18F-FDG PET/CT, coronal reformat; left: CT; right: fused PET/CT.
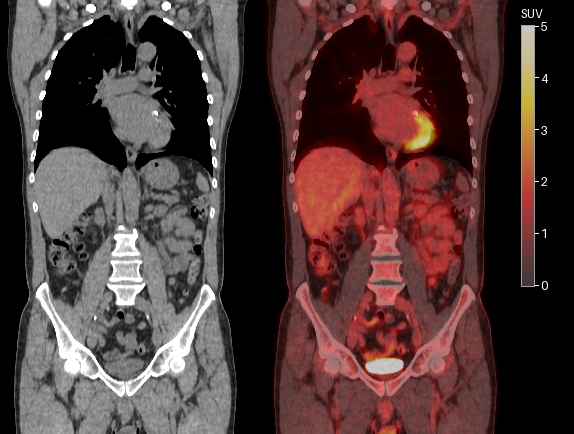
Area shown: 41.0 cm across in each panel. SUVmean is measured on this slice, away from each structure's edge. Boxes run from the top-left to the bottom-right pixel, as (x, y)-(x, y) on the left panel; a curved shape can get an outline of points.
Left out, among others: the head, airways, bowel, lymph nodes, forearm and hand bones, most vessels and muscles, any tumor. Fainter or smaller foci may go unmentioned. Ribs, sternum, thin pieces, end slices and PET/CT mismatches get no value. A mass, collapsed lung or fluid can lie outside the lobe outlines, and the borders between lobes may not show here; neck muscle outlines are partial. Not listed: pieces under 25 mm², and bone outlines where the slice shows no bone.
The plane lies in the middle of the trunk.
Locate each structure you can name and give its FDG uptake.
| Structure | Location | Uptake |
|---|---|---|
| left adrenal gland | (144, 185)-(148, 198) | - |
| urinary bladder | (105, 359)-(142, 377) | peak above SUV 5, the top of the scale |
| liver | (34, 147)-(107, 237) and (110, 168)-(117, 174) | SUVmean 1.9 |
| left lower lobe | outline (182, 138) (191, 140) (204, 152) (210, 154) (211, 174) (203, 163) (192, 156) (186, 155) (154, 156) (137, 167) (136, 161) (140, 154) (141, 156) (142, 154) (146, 156) (147, 154) (165, 152) (171, 149) (177, 140) | SUVmean 0.2 |
| right lower lobe | (34, 112)-(125, 170) | SUVmean 0.5 |
| right middle lobe | (38, 94)-(107, 135) | SUVmean 0.4 |
| left upper lobe | (138, 16)-(209, 153) | SUVmean 0.4 |
| right upper lobe | (43, 16)-(123, 104) | SUVmean 0.4 |
| pancreas | (157, 194)-(178, 202) | SUVmean 1.4 |
| spleen | (196, 173)-(208, 191) | - |
| stomach | (144, 159)-(178, 188) | SUVmean 1.3 |
| myocardium | (148, 112)-(174, 148) | SUVmean 3.7 |
| left atrium | (112, 94)-(154, 141) | SUVmean 1.5 |
| right atrium | (113, 129)-(119, 135) | - |
| left ventricle | (150, 119)-(162, 139) | - |
| aorta | (122, 168)-(139, 223) and (138, 44)-(154, 58) | SUVmean 1.6 |
| left iliac artery | (151, 311)-(156, 324) | - |
| right iliac artery | (88, 310)-(99, 331) | - |
| left iliac vein | (134, 296)-(148, 310) | SUVmean 1.4 |
| left external iliac vein | (152, 325)-(160, 345) | SUVmean 1.2 |
| right iliac vein | (100, 290)-(111, 310) | SUVmean 1.4 |
| right external iliac vein | (87, 329)-(96, 347) | SUVmean 1.4 |
| inferior vena cava | (101, 173)-(113, 221) | - |
| portal and splenic vein | (152, 194)-(158, 198) | - |
| pulmonary artery | (97, 70)-(150, 97) | SUVmean 1.4 |
| left gluteus medius | (205, 304)-(220, 356) | SUVmean 0.7 |
| right gluteus medius | (24, 303)-(42, 365) | SUVmean 0.8 |
| left gluteus minimus | (194, 317)-(206, 363) | SUVmean 0.7 |
| right gluteus minimus | (41, 311)-(54, 361) | SUVmean 0.7 |
| left iliopsoas | outline (143, 241) (154, 250) (162, 273) (165, 295) (174, 312) (179, 313) (184, 310) (194, 297) (198, 296) (192, 314) (175, 335) (165, 342) (154, 316) (146, 289) (142, 270) (143, 252) (141, 245) and (179, 367)-(195, 393) | SUVmean 0.6 |
| right iliopsoas | outline (103, 243) (107, 247) (107, 274) (104, 288) (97, 307) (87, 324) (83, 344) (79, 344) (58, 316) (52, 299) (60, 301) (71, 308) (75, 305) (82, 295) (85, 275) (90, 261) (96, 250) and (56, 376)-(70, 396) | SUVmean 0.6 |
| left ilium, acetabulum and pubic bone | outline (203, 285) (207, 285) (211, 289) (214, 298) (196, 322) (189, 351) (186, 354) (174, 356) (170, 360) (166, 372) (160, 375) (149, 375) (134, 393) (128, 396) (126, 393) (126, 381) (132, 380) (143, 373) (159, 348) (176, 337) (195, 309) | SUVmean 1.1 |
| right ilium, acetabulum and superior pubic ramus | outline (41, 283) (46, 283) (51, 305) (70, 335) (92, 353) (93, 358) (107, 376) (113, 380) (122, 381) (123, 393) (120, 396) (111, 387) (107, 386) (100, 377) (92, 379) (84, 375) (72, 359) (60, 356) (54, 325) (36, 296) (37, 289) | SUVmean 1.1 |
| left clavicle | (162, 2)-(169, 9) | - |
| right clavicle | (86, 5)-(94, 13) | - |
| left femur | (170, 357)-(184, 372) | - |
| right femur | (64, 359)-(78, 373) | SUVmean 0.9 |
| right humerus | (38, 0)-(50, 6) | - |
| vertebrae (parts of four levels) | (121, 0)-(136, 6) and (112, 234)-(138, 254) and (110, 261)-(140, 281) and (108, 285)-(142, 303) | SUVmean 1.5 |
| right ribs | (84, 21)-(92, 27) and (63, 33)-(70, 39) and (51, 51)-(56, 58) and (45, 70)-(50, 79) and (39, 91)-(44, 99) and (36, 110)-(40, 120) and (33, 131)-(37, 141) and (30, 150)-(34, 160) and (30, 173)-(33, 183) and (33, 203)-(36, 211) | - |
| left ribs | (163, 19)-(171, 25) and (183, 31)-(190, 37) and (197, 51)-(202, 60) and (202, 73)-(207, 81) and (207, 94)-(212, 104) and (207, 117)-(211, 125) and (210, 138)-(215, 149) and (212, 157)-(216, 167) and (213, 178)-(216, 186) and (210, 208)-(213, 218) | - |